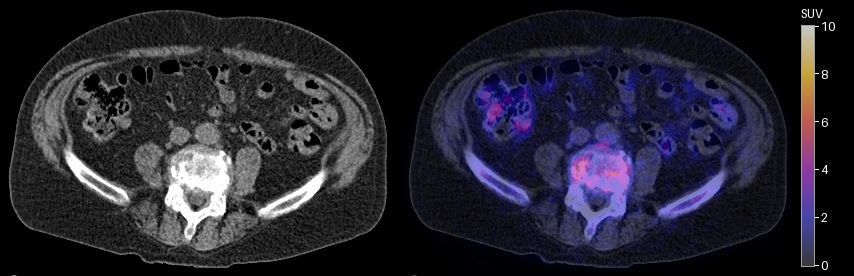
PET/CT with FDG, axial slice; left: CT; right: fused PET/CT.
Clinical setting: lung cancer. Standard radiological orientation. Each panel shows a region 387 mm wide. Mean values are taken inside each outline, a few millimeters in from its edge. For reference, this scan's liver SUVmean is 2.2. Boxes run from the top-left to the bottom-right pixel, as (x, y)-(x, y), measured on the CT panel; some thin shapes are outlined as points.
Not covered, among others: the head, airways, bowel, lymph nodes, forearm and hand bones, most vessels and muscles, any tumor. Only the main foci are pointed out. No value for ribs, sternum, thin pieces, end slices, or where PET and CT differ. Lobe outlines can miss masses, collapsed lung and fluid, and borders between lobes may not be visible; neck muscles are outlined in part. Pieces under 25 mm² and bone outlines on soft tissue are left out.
Level of the iliac crests.
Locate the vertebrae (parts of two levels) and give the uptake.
At (179, 152)-(228, 214) and (164, 183)-(182, 205) and outline (178, 195) (192, 212) (206, 209) (212, 203) (220, 214) (202, 217) (194, 226) (194, 233) (187, 239) (184, 236) (187, 218) (172, 207) (173, 198); SUVmean 1.9.
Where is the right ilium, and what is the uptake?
Outline (67, 148) (90, 171) (122, 189) (129, 201) (118, 204) (81, 182) (64, 158) (64, 149); SUVmean 2.1.
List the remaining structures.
Right psoas: (135, 144)-(160, 179); SUVmean 0.7
Aorta: (195, 123)-(219, 143); SUVmean 1.6, below the liver
Left ilium: outline (322, 168) (326, 171) (323, 182) (309, 199) (277, 216) (259, 216) (259, 209) (297, 191); SUVmean 2.3
Left deep back muscles: (197, 215)-(251, 249); SUVmean 0.6
Right deep back muscles: (132, 203)-(180, 242); SUVmean 0.6
Left psoas: (235, 147)-(259, 191); SUVmean 1.0
Inferior vena cava: (171, 127)-(190, 143); SUVmean 1.3, below the liver
There is increased uptake outside the named organs at (92, 106)-(99, 115) (peak SUV 4.4 in this picture).